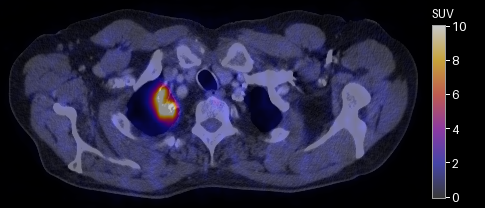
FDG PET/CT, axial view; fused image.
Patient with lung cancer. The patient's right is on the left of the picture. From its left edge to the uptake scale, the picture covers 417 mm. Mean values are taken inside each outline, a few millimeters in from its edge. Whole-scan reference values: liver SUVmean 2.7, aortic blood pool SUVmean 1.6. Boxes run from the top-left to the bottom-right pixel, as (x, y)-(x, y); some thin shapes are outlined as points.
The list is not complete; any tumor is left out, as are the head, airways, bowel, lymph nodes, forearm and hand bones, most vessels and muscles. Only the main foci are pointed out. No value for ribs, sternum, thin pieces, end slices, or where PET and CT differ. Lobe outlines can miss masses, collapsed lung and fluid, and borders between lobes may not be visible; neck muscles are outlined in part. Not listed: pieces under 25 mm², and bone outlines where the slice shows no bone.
Level of the thoracic inlet.
[{"structure": "left upper lobe", "location": "(246, 88)-(279, 130)"}, {"structure": "right upper lobe", "location": "(128, 80)-(167, 133)"}, {"structure": "left thyroid lobe", "location": "(213, 66)-(231, 84)"}, {"structure": "right thyroid lobe", "location": "(186, 71)-(195, 81)"}, {"structure": "left deep back muscles", "location": "(217, 139)-(250, 166)", "uptake": "SUVmean 0.9"}, {"structure": "right deep back muscles", "location": "(174, 137)-(207, 166)", "uptake": "SUVmean 0.9"}, {"structure": "left clavicle", "location": "(222, 44)-(255, 71)", "uptake": "SUVmean 0.9"}, {"structure": "right clavicle", "location": "(176, 44)-(200, 67)", "uptake": "SUVmean 1.1"}, {"structure": "left scapula", "location": "outline (352, 82) (361, 84) (369, 94) (368, 103) (357, 112) (366, 126) (362, 154) (356, 156) (354, 139) (345, 129) (309, 148) (329, 131) (342, 107) (342, 91)", "uptake": "SUVmean 0.9"}, {"structure": "right scapula", "location": "outline (56, 103) (75, 110) (77, 132) (87, 144) (106, 158) (126, 158) (140, 168) (115, 163) (85, 150) (80, 157) (82, 172) (70, 169) (68, 164) (75, 158) (76, 142) (69, 119) (54, 110)", "uptake": "SUVmean 0.7"}, {"structure": "sternum", "location": "(191, 42)-(203, 53)"}, {"structure": "vertebrae (parts of two levels)", "location": "(192, 97)-(239, 155) and (175, 139)-(184, 146)", "uptake": "SUVmean 1.5"}, {"structure": "right ribs", "location": "outline (157, 51) (161, 53) (159, 56) (161, 70) (153, 79) (148, 79) (134, 90) (136, 80) (148, 69) (149, 63) and (112, 114)-(134, 138) and (163, 136)-(174, 144)"}, {"structure": "left ribs", "location": "(260, 74)-(288, 110) and (266, 128)-(287, 141)"}]
Focal uptake in the chest, right of the midline, next to the right upper lobe, at (150, 83)-(178, 124): peak above SUV 10, the top of the scale.